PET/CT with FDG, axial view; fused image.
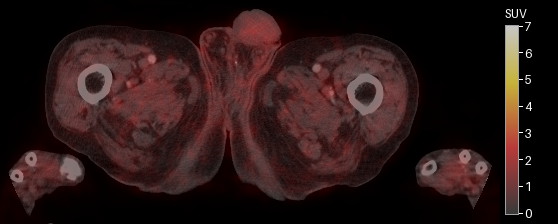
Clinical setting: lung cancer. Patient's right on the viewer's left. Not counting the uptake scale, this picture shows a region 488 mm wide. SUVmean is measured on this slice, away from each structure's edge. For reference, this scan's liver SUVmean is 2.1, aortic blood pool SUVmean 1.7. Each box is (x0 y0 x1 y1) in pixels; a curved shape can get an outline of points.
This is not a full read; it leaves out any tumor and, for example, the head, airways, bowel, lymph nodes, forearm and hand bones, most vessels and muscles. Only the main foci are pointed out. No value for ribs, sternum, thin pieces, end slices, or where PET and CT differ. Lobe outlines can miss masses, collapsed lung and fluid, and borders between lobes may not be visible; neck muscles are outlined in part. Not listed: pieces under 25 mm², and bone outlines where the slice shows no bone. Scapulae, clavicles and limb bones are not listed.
Upper thighs.
Anatomy and uptake:
- Left gluteus maximus: (324 155 349 168)
- Right gluteus maximus: (102 135 147 165); SUVmean about 0.7